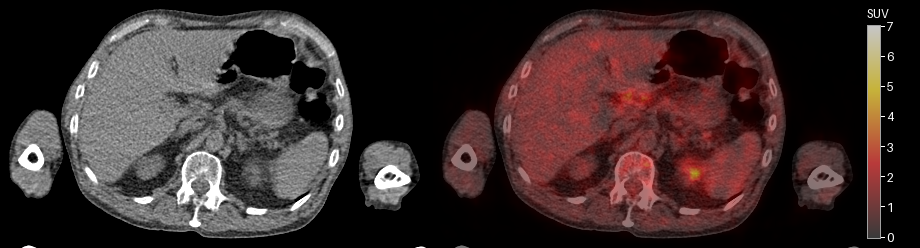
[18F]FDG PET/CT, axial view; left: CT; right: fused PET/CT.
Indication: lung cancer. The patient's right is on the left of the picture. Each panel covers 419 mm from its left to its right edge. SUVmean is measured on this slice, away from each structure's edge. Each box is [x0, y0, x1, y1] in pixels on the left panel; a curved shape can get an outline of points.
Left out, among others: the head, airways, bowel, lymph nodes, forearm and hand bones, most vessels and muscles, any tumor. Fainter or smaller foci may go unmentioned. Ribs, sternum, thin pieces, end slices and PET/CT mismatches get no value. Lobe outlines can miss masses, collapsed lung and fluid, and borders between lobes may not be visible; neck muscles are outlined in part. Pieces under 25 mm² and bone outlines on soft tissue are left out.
Abdominal level.
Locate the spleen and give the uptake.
At [271, 132, 327, 198]; mean SUV 1.4.
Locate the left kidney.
At [250, 166, 257, 181].
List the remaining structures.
Right ribs: [88, 62, 96, 78] and [76, 86, 83, 98] and [70, 116, 76, 133] and [85, 168, 96, 182] and [134, 197, 152, 202]
Aorta: [205, 131, 223, 150]; mean SUV 1.1
Left ribs: [336, 79, 343, 96] and [336, 116, 343, 130] and [330, 149, 338, 167] and [290, 194, 309, 210] and [247, 208, 264, 213]
Vertebrae (parts of two levels): [178, 151, 224, 210] and [190, 199, 209, 225]; mean SUV 1.9
Left humerus: [375, 165, 409, 189]; mean SUV 0.5
Pancreas: [230, 100, 250, 115]
Liver: [81, 29, 244, 181]; mean SUV 1.4
Right paraspinal muscles: [127, 199, 189, 224]; mean SUV 0.8
Right kidney: [137, 156, 161, 178]
Right adrenal: [170, 131, 184, 139]
Left adrenal: [236, 132, 250, 153]
IVC: [179, 119, 201, 131]
Portal or splenic vein: [162, 99, 190, 116]
Right humerus: [19, 144, 43, 170]; mean SUV 0.5
Stomach with its contents: [221, 29, 295, 128]; mean SUV 0.6
Left paraspinal muscles: [204, 205, 272, 230]; mean SUV 0.9
On PET there is increased uptake at [259, 171, 265, 175], in or next to the left kidney (SUV up to 5.0 here).